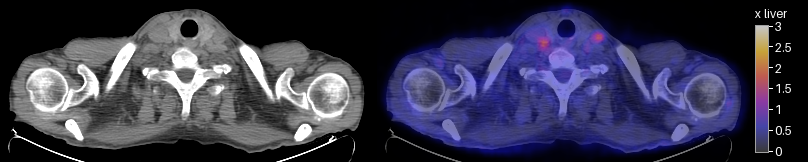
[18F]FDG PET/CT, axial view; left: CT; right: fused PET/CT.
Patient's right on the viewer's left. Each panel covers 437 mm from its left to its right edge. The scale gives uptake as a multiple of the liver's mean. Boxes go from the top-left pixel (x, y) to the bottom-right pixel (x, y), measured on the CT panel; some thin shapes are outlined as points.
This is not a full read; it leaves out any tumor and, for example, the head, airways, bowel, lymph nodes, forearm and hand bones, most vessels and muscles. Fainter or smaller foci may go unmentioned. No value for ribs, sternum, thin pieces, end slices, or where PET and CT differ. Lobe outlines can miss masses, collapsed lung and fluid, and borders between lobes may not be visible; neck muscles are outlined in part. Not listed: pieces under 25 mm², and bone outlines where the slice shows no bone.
The slice passes through the thoracic inlet.
Outlined structures:
- Left thyroid lobe: (199, 24) to (212, 45)
- Right thyroid lobe: (169, 22) to (180, 41)
- Left deep back muscles: (192, 91) to (215, 120); mean uptake 0.5 times the liver's
- Right deep back muscles: (157, 88) to (179, 117); mean uptake 0.4 times the liver's
- Left clavicle: outline (243, 45) (256, 55) (263, 79) (271, 95) (241, 53) (240, 47)
- Right clavicle: outline (128, 43) (134, 45) (134, 50) (108, 87) (115, 60) (121, 49)
- Left humerus: (306, 73) to (348, 118); mean uptake 0.2 times the liver's
- Right humerus: (27, 68) to (69, 111); mean uptake 0.2 times the liver's
- Left scapula: (274, 71) to (310, 109) and (295, 124) to (311, 140); mean uptake 0.4 times the liver's
- Right scapula: (59, 66) to (98, 110) and (66, 119) to (82, 139); mean uptake 0.4 times the liver's
- Vertebrae (parts of three levels): (171, 49) to (196, 67) and outline (193, 65) (199, 69) (214, 70) (220, 75) (206, 79) (192, 93) (188, 114) (183, 117) (183, 100) (176, 88) (165, 80) (150, 79) (148, 75) (154, 71) (172, 71) (183, 84) (188, 84) (196, 72) (191, 67) and (208, 85) to (219, 94); mean uptake 0.6 times the liver's
- Right rib: (142, 68) to (149, 75)
- Left rib: (213, 65) to (230, 73)
Focal uptake in the lower neck, right of the midline, next to the right thyroid lobe, at (163, 40) to (170, 46): peak uptake 1.7 times the liver's mean.